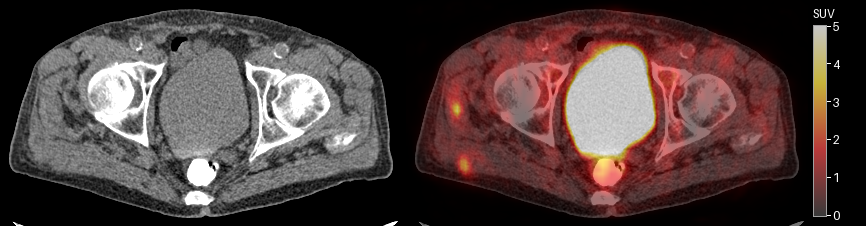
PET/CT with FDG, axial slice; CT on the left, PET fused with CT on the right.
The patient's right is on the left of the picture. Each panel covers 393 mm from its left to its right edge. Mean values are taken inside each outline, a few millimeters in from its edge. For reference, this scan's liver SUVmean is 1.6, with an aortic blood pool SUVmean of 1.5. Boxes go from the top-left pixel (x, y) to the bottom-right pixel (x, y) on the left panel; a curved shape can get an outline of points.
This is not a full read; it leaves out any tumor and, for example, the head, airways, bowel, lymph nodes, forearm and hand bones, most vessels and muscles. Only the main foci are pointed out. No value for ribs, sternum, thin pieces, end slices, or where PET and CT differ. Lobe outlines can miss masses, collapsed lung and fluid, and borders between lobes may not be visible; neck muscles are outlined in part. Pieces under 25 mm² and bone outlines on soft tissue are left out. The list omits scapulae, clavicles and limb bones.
Pelvic level.
Left iliac or femoral artery at (273, 42) to (289, 57). The right iliac or femoral artery is at (129, 36) to (142, 51). The left iliac or femoral vein is at (255, 46) to (274, 63), SUVmean 1.1, below the liver. Right iliac or femoral vein: (143, 42) to (157, 60). Left gluteus maximus, outline (366, 144) (373, 144) (376, 150) (373, 160) (366, 165) (295, 180) (234, 200) (224, 195) (232, 184) (263, 170) (307, 156) (353, 152), SUVmean 0.5. Right gluteus maximus outline (38, 132) (63, 143) (97, 147) (148, 170) (168, 183) (172, 190) (171, 200) (163, 200) (102, 175) (64, 171) (40, 162) (30, 148) (33, 136): SUVmean 0.8. Right gluteus medius, (36, 76) to (72, 135), SUVmean 1.5. The right gluteus minimus is at outline (70, 67) (72, 92) (91, 119) (92, 125) (75, 117) (64, 103) (63, 90), SUVmean 0.8. Left iliopsoas (286, 49) to (326, 71): SUVmean 1.1. Right iliopsoas, (83, 36) to (132, 60), SUVmean 1.0. The left hip bone is at outline (244, 61) (253, 66) (280, 70) (285, 75) (280, 85) (268, 87) (266, 109) (272, 118) (277, 116) (302, 130) (302, 134) (272, 146) (252, 160) (250, 153) (257, 143) (260, 110) (257, 90) (247, 78), SUVmean 1.2. Right hip bone (98, 61) to (165, 146): SUVmean 1.1. The coccyx or lowest sacrum is at (186, 192) to (211, 205).
There is also increased uptake at (160, 45) to (248, 156) (peak above SUV 5, the top of the scale).